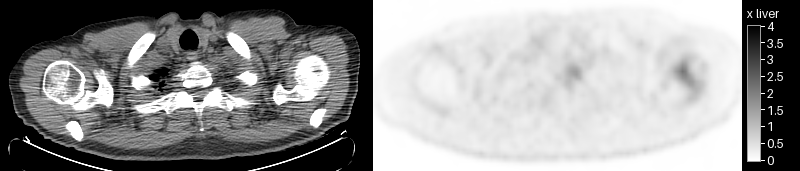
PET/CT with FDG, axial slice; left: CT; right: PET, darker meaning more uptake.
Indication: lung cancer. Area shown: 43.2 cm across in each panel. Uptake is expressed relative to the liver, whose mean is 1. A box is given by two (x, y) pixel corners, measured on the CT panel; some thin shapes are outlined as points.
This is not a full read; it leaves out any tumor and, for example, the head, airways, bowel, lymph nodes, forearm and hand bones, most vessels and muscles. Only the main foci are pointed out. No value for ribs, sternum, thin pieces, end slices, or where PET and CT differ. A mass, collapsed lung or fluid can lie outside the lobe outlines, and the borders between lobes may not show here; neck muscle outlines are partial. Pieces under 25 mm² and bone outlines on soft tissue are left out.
The slice passes through the thoracic inlet.
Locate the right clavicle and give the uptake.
At (128, 33)-(153, 67); mean uptake 0.4 times the liver's.
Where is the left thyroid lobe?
At (197, 30)-(208, 48).
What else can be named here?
Right upper lobe: (149, 68)-(167, 89)
Left humerus: (294, 55)-(329, 92); mean uptake 1.1 times the liver's
Vertebrae (parts of two levels): (183, 67)-(211, 87) and (165, 92)-(191, 113) and (204, 92)-(231, 110); mean uptake 1.0 times the liver's
Left deep back muscles: (204, 107)-(227, 129); mean uptake 0.4 times the liver's
Right humerus: (43, 61)-(85, 106); mean uptake 0.2 times the liver's
Right ribs: (133, 76)-(150, 89) and outline (175, 91) (164, 107) (156, 111) (145, 111) (141, 107) (160, 100)
Left scapula: (273, 85)-(317, 103) and (310, 109)-(325, 126); mean uptake 0.4 times the liver's
Right scapula: (71, 73)-(112, 109) and (66, 121)-(82, 139); mean uptake 0.5 times the liver's
Left clavicle: (228, 33)-(250, 58)
Right thyroid lobe: (171, 31)-(179, 50)
Left ribs: (238, 71)-(255, 84) and (226, 94)-(251, 106)
Right deep back muscles: (168, 108)-(193, 130); mean uptake 0.4 times the liver's